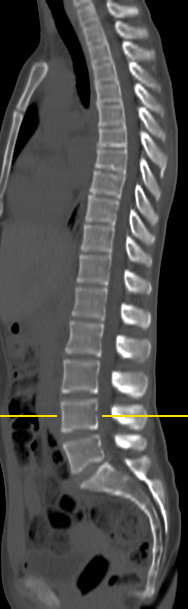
The yellow line on this side view shows where the following axial slice lies.
The line runs through the body of L4.
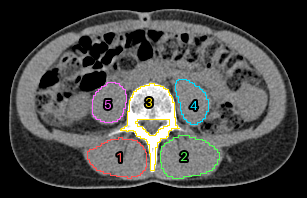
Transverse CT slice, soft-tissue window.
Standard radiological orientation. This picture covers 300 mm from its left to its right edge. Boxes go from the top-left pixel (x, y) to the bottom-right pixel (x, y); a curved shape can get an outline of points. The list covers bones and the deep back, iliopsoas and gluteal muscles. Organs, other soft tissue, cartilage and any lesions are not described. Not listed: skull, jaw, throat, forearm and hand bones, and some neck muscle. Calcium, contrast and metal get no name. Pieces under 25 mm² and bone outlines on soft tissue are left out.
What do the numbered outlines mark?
1: right paraspinal muscles
2: left paraspinal muscles
3: L4
4: left psoas muscle
5: right psoas muscle